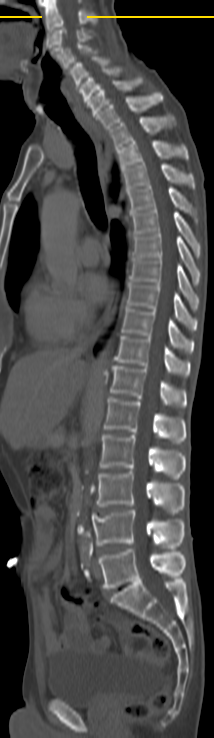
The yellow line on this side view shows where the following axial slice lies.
The line crosses the C2 vertebral body.
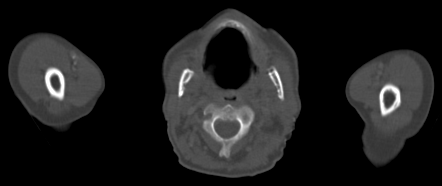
Transverse CT slice, bone window.
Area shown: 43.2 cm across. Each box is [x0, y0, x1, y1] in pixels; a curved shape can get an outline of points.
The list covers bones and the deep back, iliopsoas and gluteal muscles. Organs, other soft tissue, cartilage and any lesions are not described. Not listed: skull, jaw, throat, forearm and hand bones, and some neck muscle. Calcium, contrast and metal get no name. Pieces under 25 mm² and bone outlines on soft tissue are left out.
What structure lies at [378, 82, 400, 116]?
Left humerus.
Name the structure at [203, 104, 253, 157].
C2 vertebra.
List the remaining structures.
Right humerus: [44, 66, 65, 100]